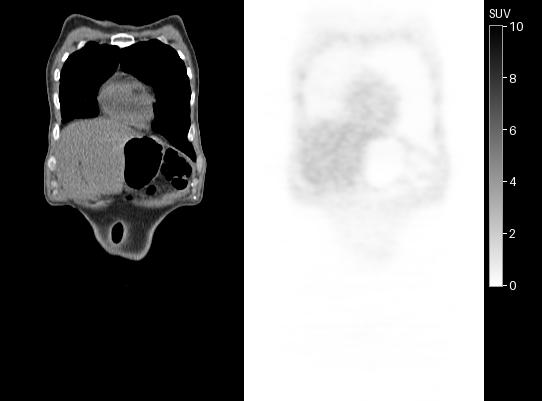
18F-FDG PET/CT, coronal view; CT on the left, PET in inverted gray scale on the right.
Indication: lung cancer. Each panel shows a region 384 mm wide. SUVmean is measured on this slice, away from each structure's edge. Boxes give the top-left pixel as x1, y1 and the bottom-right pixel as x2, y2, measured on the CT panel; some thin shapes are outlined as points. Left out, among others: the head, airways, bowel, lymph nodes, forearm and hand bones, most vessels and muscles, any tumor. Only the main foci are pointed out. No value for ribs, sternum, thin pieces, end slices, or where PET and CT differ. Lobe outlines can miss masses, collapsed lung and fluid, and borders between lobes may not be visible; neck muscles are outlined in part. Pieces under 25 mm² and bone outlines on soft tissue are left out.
The plane lies in the front part of the trunk.
| Structure | Location | Uptake |
|---|---|---|
| liver | x1=56 y1=118 x2=137 y2=198 | SUVmean 1.7 |
| right middle lobe | x1=59 y1=75 x2=110 y2=121 | SUVmean 0.3 |
| right upper lobe | x1=60 y1=43 x2=118 y2=78 | SUVmean 0.3 |
| stomach | x1=123 y1=135 x2=164 y2=186 | SUVmean 0.2 |
| myocardium | x1=133 y1=90 x2=157 y2=123 | - |
| left ventricle | x1=140 y1=97 x2=150 y2=117 | - |
| right ventricle | x1=100 y1=75 x2=146 y2=125 | SUVmean 1.4 |
| sternum | x1=111 y1=34 x2=133 y2=46 | - |
| right ribs | x1=78 y1=43 x2=83 y2=48 and x1=62 y1=54 x2=67 y2=61 and x1=54 y1=69 x2=59 y2=80 and x1=54 y1=96 x2=59 y2=108 and x1=53 y1=126 x2=58 y2=138 and x1=48 y1=157 x2=53 y2=164 | - |
| left ribs | x1=156 y1=36 x2=168 y2=44 and x1=178 y1=52 x2=183 y2=59 and x1=187 y1=69 x2=190 y2=78 and x1=191 y1=94 x2=193 y2=104 and x1=187 y1=126 x2=193 y2=138 | - |